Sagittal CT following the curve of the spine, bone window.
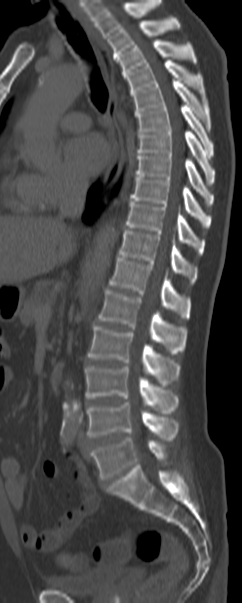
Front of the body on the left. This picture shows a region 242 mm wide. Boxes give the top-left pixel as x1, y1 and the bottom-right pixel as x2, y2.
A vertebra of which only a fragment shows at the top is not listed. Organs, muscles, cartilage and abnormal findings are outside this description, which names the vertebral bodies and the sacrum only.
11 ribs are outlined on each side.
Numbering runs down from C1 and counts 12 vertebrae as thoracic, with or without ribs. That leaves five lumbar vertebrae above the sacrum. Such a spine can be numbered in other ways too.
The vertebral bodies shown are:
- C7: x1=87 y1=0 x2=104 y2=19 (cut by the top edge)
- T1: x1=98 y1=16 x2=118 y2=34
- T2: x1=109 y1=32 x2=131 y2=52
- T3: x1=119 y1=49 x2=143 y2=70
- T4: x1=127 y1=68 x2=154 y2=89
- T5: x1=136 y1=88 x2=163 y2=110
- T6: x1=139 y1=111 x2=169 y2=131
- T7: x1=141 y1=135 x2=172 y2=152
- T8: x1=139 y1=157 x2=170 y2=176
- T9: x1=136 y1=180 x2=169 y2=203
- T10: x1=128 y1=204 x2=164 y2=230
- T11: x1=122 y1=231 x2=157 y2=260
- T12: x1=113 y1=261 x2=147 y2=290
- L1: x1=101 y1=291 x2=139 y2=323
- L2: x1=91 y1=328 x2=132 y2=359
- L3: x1=86 y1=367 x2=127 y2=395
- L4: x1=89 y1=405 x2=130 y2=434
- L5: x1=95 y1=439 x2=135 y2=476
- Sacrum and coccyx: x1=106 y1=465 x2=209 y2=602